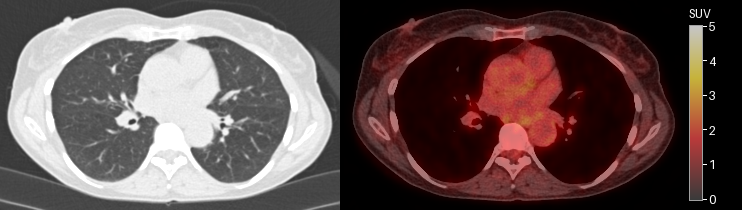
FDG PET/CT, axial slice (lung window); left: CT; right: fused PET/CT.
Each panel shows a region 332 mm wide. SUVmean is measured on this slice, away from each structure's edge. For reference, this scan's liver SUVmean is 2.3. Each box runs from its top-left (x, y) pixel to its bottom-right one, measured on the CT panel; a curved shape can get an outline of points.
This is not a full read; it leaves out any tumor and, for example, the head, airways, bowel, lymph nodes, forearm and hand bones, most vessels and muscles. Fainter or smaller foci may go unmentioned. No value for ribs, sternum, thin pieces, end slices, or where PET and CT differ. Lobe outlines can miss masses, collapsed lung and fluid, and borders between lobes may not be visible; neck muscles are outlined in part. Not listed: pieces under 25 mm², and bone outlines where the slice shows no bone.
Chest.
| Structure | Location | Uptake |
|---|---|---|
| left lower lobe | (191, 105) to (290, 182) | SUVmean 0.4, well below the liver |
| right lower lobe | (54, 112) to (157, 181) | SUVmean 0.4, well below the liver |
| right middle lobe | (51, 68) to (137, 116) | SUVmean 0.4, well below the liver |
| left upper lobe | (189, 37) to (290, 114) | SUVmean 0.4, well below the liver |
| right upper lobe | (61, 38) to (176, 76) | SUVmean 0.4, well below the liver |
| left atrium | (151, 92) to (199, 117) | SUVmean 1.7, below the liver |
| aorta | (144, 57) to (182, 90) and (186, 120) to (213, 147) | SUVmean 1.8, below the liver |
| junction of the right ventricular outflow tract and the main pulmonary artery | (180, 49) to (208, 77) | - |
| left deep back muscles | (174, 168) to (207, 190) | SUVmean 0.8 |
| right deep back muscles | (137, 169) to (165, 190) | SUVmean 0.9 |
| left scapula | (289, 123) to (315, 149) | - |
| right scapula | (24, 117) to (45, 139) | - |
| sternum | (148, 28) to (182, 39) | - |
| vertebrae (parts of two levels) | (154, 123) to (185, 151) and (154, 157) to (163, 161) and (175, 157) to (185, 161) and (152, 160) to (187, 178) | - |
| right ribs | (63, 45) to (88, 64) and (44, 80) to (53, 94) and (46, 112) to (53, 131) and (142, 147) to (155, 168) and (64, 154) to (102, 187) | - |
| left ribs | (258, 54) to (280, 71) and (291, 95) to (296, 111) and (283, 128) to (291, 145) and (184, 148) to (199, 169) and (237, 162) to (271, 188) | - |